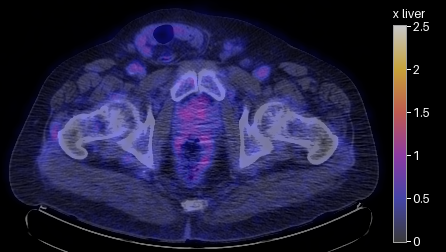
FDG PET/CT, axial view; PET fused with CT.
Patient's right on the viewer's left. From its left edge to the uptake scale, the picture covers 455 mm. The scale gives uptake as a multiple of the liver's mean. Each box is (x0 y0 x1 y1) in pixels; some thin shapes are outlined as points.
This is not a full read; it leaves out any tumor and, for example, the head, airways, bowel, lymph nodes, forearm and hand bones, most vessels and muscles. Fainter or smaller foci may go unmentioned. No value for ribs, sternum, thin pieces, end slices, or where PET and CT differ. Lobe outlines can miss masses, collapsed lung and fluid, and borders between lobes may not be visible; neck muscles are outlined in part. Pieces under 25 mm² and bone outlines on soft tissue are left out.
The slice passes through the pelvis.
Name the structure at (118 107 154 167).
Right pelvic bone around the acetabulum, about 0.4 x liver.
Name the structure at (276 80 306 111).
Left iliopsoas muscle, about 0.2 x liver.
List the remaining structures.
Left femoral vein: (253 70 261 79)
Right femoral vein: (137 68 145 76)
Right iliopsoas muscle: (94 75 122 99); about 0.3 x liver
Right femoral artery: (127 64 137 74)
Left pubis: (198 67 224 99); about 0.5 x liver
Right pubis: (170 69 196 101); about 0.5 x liver
Coccyx or lowest sacrum: (182 200 205 210)
Left pelvic bone around the acetabulum: (239 108 273 167); about 0.3 x liver
Left femoral artery: (260 66 269 76)
Right femur: (58 98 139 159); about 0.3 x liver
Left femur: (254 100 337 163); about 0.2 x liver
Right gluteus maximus: (43 155 173 223); about 0.2 x liver
Left gluteus maximus: (212 158 348 222); about 0.2 x liver